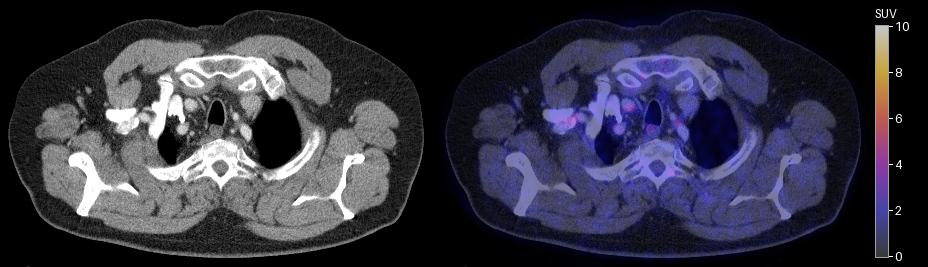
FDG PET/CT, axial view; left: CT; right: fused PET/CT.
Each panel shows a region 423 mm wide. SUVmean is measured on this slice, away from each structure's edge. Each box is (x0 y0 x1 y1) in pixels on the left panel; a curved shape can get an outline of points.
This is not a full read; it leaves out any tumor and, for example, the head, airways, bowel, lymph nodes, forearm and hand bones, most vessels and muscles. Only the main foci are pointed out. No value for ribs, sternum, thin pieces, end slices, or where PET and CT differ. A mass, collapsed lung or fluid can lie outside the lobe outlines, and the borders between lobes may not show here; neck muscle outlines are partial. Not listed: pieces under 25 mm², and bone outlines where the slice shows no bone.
Level of the thoracic inlet.
Left upper lobe, (254 100 298 166), SUVmean 0.8. Right upper lobe: (159 133 173 159). The left deep back muscles are at (225 179 254 209), SUVmean 1.3. Right deep back muscles, (186 177 214 207), SUVmean 1.2. The left clavicle is at (238 76 257 90). Right clavicle, (179 71 202 87), SUVmean 1.8. Left scapula outline 354,154 361,154 363,160 347,170 341,196 352,217 346,218 333,198 313,197 292,205 301,195 329,196 338,184 344,159: SUVmean 1.2. The right scapula is at outline 79,151 89,155 98,174 107,183 124,182 134,191 115,187 104,189 86,214 78,213 86,175 72,167 68,160, SUVmean 1.1. Sternum: (186 56 250 77). The vertebrae (parts of two levels) are at (202 139 236 156) and (183 156 254 186), SUVmean 1.9. Right ribs: (149 76 171 138) and outline 198,152 199,159 178,178 159,178 149,170 175,167. Left ribs: (259 59 284 98) and outline 316,131 318,144 298,169 284,178 268,179 263,176 263,173 269,174 296,159 and (238 151 256 167).